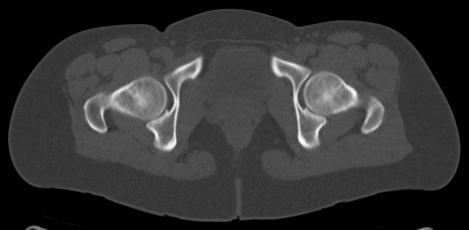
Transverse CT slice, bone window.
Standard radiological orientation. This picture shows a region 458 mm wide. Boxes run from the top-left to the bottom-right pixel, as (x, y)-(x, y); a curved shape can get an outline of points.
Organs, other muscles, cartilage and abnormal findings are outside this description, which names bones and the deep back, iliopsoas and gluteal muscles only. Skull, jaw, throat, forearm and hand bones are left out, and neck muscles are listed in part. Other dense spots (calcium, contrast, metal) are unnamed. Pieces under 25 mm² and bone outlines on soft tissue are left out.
The slice passes through the pelvis.
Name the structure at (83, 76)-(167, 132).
Right femur.
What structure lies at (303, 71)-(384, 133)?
Left femur.
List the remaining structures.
Right gluteus maximus: (77, 129)-(211, 179)
Left acetabulum, superior pubic ramus and ischium: outline (272, 55) (310, 70) (300, 84) (297, 97) (303, 106) (306, 106) (305, 101) (325, 115) (325, 123) (317, 133) (319, 145) (314, 149) (303, 148) (298, 142) (292, 84) (287, 78) (272, 72) (269, 66)
Left iliopsoas muscle: (317, 44)-(353, 77)
Right acetabulum, superior pubic ramus and ischium: outline (198, 56) (204, 58) (199, 74) (183, 82) (179, 89) (176, 145) (171, 151) (160, 151) (155, 148) (154, 135) (146, 124) (174, 103) (165, 75)
Left gluteus maximus: (266, 123)-(404, 179)
Right iliopsoas muscle: (120, 49)-(151, 71)